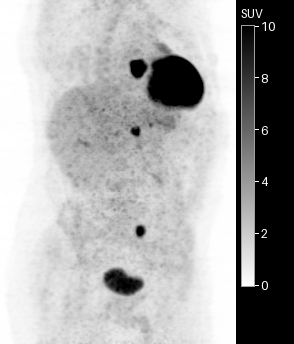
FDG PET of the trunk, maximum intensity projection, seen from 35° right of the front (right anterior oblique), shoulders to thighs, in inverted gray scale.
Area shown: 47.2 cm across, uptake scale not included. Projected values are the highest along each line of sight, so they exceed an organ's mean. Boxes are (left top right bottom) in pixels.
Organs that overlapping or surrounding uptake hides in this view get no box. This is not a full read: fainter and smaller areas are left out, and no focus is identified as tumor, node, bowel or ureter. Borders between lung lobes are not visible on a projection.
Organs that stand out:
Heart: (103 41 206 108); peak above SUV 10, the top of the scale
Liver: (45 84 186 192); projected value about SUV 3.4
Left kidney: (126 130 171 191); peak SUV 9.9 in this picture
Right kidney: (58 129 100 191); peak SUV 6.1 in this picture
Urinary bladder: (101 266 147 297); peak above SUV 10, the top of the scale
There is a focus of increased uptake in the chest, left of the midline (peak above SUV 10, the top of the scale), at (126 58 148 81). A focus of increased uptake lies over the spine, at (113 129 120 138); peak SUV 5.9 in this picture.
Further increased uptake at (134 223 146 239) (peak above SUV 10, the top of the scale) lies outside the named organs, though on this projection it may overlap them.